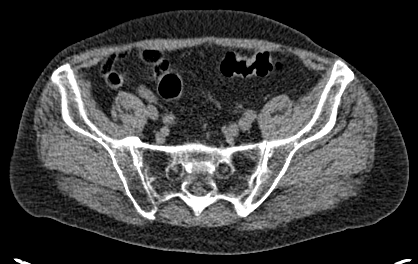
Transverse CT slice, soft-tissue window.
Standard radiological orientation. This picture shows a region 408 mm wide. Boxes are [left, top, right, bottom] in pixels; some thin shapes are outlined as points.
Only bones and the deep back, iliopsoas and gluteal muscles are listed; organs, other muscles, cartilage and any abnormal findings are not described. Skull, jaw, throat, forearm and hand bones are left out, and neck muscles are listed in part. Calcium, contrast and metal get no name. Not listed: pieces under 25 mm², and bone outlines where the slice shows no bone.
Pelvis.
| Structure | Location |
|---|---|
| left ilium | outline 335,61 342,61 353,72 353,79 339,97 333,125 321,136 297,148 270,193 250,213 241,216 237,209 255,187 255,175 265,154 263,144 291,137 311,119 |
| right ilium | outline 66,63 73,71 88,119 115,140 134,138 133,151 148,191 145,197 154,211 150,219 137,210 126,193 108,149 63,119 61,95 52,74 |
| sacrum | [134, 141, 264, 216] |
| left deep back muscles | [203, 204, 233, 225] |
| right deep back muscles | [160, 201, 190, 223] |
| left gluteus maximus | [251, 181, 356, 227] |
| right gluteus maximus | [55, 177, 134, 220] |
| left gluteus medius | [283, 98, 374, 185] |
| right gluteus medius | [38, 120, 114, 183] |
| left gluteus minimus | outline 348,84 353,86 354,97 341,130 321,145 300,151 306,143 321,137 331,128 |
| right gluteus minimus | outline 52,91 56,91 57,94 60,119 90,138 96,145 77,139 63,130 52,111 49,96 |
| left iliopsoas | [258, 71, 330, 139] |
| right iliopsoas | [80, 86, 145, 137] |